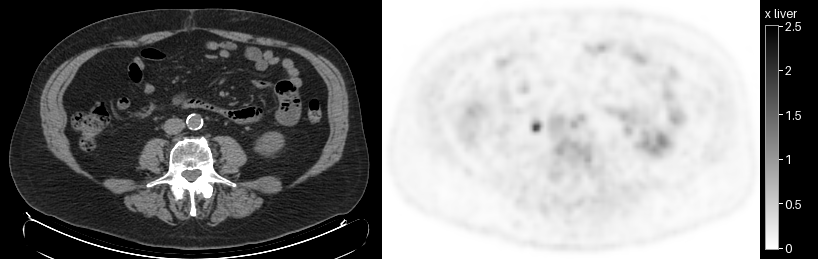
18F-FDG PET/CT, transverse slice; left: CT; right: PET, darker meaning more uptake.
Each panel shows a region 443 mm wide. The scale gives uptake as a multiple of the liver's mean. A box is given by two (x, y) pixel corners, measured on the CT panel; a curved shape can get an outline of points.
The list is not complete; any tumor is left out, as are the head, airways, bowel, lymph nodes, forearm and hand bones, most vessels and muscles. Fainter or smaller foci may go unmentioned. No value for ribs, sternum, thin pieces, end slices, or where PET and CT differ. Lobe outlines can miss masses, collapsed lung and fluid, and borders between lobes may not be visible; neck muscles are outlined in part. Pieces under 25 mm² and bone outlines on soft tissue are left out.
The slice passes through the abdomen.
Anatomy and uptake:
Left kidney: (254, 131)-(284, 156); mean uptake 0.8 times the liver's
Aorta: (186, 113)-(202, 129); mean uptake 0.6 times the liver's
Inferior vena cava: (163, 118)-(184, 134); mean uptake 0.6 times the liver's
Left deep back muscles: (199, 188)-(257, 222); mean uptake 0.3 times the liver's
Right deep back muscles: (127, 188)-(188, 222); mean uptake 0.3 times the liver's
Left psoas: (218, 137)-(243, 173); mean uptake 0.2 times the liver's
Right psoas: (141, 139)-(164, 171); mean uptake 0.2 times the liver's
Vertebrae (parts of two levels): outline (192, 139) (203, 139) (206, 142) (214, 172) (234, 184) (232, 186) (219, 181) (208, 181) (207, 184) (211, 187) (209, 196) (206, 196) (205, 186) (195, 189) (194, 215) (190, 213) (190, 191) (183, 185) (180, 184) (175, 193) (166, 182) (147, 186) (168, 172) (170, 154) (175, 145) and (198, 187)-(205, 196); mean uptake 0.6 times the liver's